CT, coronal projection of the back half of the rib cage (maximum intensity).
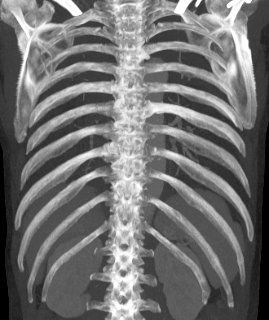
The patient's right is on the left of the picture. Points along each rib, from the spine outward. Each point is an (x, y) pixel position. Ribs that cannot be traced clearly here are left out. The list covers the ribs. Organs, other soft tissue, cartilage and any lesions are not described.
Right 1st rib: (97, 10)
Right 2nd rib: (99, 20)
Right 3rd rib: (100, 31)
Right 4th rib: (101, 47) (80, 48)
Right 5th rib: (100, 66) (79, 67) (58, 75)
Right 6th rib: (100, 86) (79, 88) (58, 98)
Right 7th rib: (100, 108) (79, 111) (58, 122)
Right 8th rib: (100, 129) (79, 135) (58, 147)
Right 9th rib: (99, 152) (78, 161) (57, 175)
Right 10th rib: (99, 172) (77, 185) (56, 202)
Right 11th rib: (98, 198) (76, 215) (54, 235)
Right 12th rib: (96, 232) (75, 250) (53, 269)
Left 1st rib: (155, 6) (176, 5)
Left 2nd rib: (156, 15)
Left 3rd rib: (158, 27) (179, 25)
Left 4th rib: (159, 46) (180, 46) (201, 53)
Left 5th rib: (159, 66) (179, 67) (200, 73)
Left 6th rib: (158, 87) (179, 89) (200, 96)
Left 7th rib: (158, 108) (179, 110) (200, 119)
Left 8th rib: (158, 130) (179, 134) (199, 145)
Left 9th rib: (158, 151) (178, 159) (199, 172)
Left 10th rib: (157, 174) (178, 185) (198, 201)
Left 11th rib: (156, 201) (176, 217) (196, 235)
Left 12th rib: (154, 233) (175, 251) (195, 269)